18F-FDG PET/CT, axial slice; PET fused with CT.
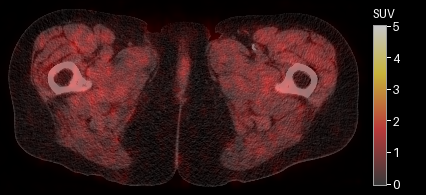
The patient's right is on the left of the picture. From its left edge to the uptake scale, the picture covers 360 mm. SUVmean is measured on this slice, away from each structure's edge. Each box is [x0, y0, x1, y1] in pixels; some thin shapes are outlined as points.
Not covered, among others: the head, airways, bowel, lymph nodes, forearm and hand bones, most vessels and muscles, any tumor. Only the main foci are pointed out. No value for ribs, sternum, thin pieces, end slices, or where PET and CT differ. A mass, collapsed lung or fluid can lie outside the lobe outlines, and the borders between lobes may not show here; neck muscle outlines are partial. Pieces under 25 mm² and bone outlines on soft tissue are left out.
Upper thighs.
| Structure | Location | Uptake |
|---|---|---|
| left gluteus maximus | [223, 110, 307, 169] | SUVmean 0.7 |
| right gluteus maximus | [54, 109, 126, 166] | SUVmean 0.7 |
| left femur | [275, 62, 317, 97] | SUVmean 0.7 |
| right femur | [48, 61, 91, 93] | SUVmean 0.9 |